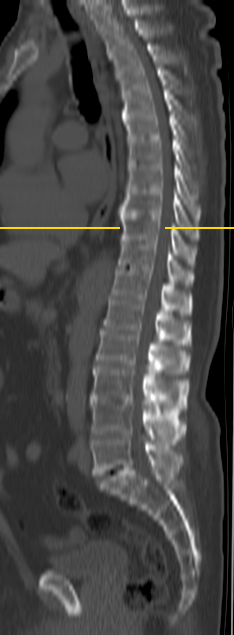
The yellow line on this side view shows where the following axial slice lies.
The line crosses the T10 vertebral body.
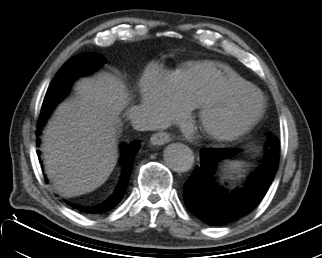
CT, axial slice, soft-tissue window.
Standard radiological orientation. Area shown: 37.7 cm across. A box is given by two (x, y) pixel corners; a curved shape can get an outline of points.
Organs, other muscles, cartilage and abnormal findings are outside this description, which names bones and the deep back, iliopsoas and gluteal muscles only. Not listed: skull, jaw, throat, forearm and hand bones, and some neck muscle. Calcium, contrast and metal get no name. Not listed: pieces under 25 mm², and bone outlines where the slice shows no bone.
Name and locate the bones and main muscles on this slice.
The part of T9 is at (150, 209)-(157, 226). The T10 vertebra is at (130, 162)-(173, 215). Left 6th rib at (251, 63)-(263, 77). Left 7th rib: (280, 118)-(287, 156). The left 8th rib is at outline (275, 181) (277, 181) (277, 185) (269, 203) (263, 211) (254, 218) (259, 205). Left 9th rib: (201, 228)-(227, 236). The left 10th rib is at (170, 190)-(187, 219). The right 7th rib is at (35, 81)-(48, 115). The right 8th rib is at (30, 148)-(42, 183). Right 9th rib: (62, 209)-(93, 225). Right 10th rib: outline (134, 188) (138, 192) (138, 197) (127, 211) (112, 219) (112, 214) (130, 197). Left deep back muscles at (157, 212)-(190, 235). Right deep back muscles at (114, 211)-(148, 227).